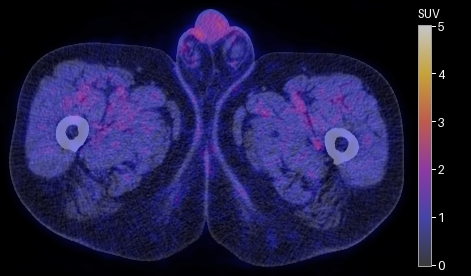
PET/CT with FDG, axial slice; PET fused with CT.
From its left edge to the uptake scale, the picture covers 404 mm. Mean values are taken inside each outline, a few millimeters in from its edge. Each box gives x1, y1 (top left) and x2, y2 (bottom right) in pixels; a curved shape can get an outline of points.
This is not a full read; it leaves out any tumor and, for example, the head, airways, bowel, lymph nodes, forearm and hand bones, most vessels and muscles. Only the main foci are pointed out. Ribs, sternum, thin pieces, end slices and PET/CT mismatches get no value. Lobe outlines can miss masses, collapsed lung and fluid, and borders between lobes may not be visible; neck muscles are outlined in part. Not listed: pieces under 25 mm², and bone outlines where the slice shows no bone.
Upper thighs.
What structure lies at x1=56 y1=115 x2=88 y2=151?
Right femur, mean SUV 0.8.
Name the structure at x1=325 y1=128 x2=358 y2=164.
Left femur, mean SUV 0.7.
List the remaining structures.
Right gluteus maximus: x1=76 y1=189 x2=109 y2=212; mean SUV 0.7